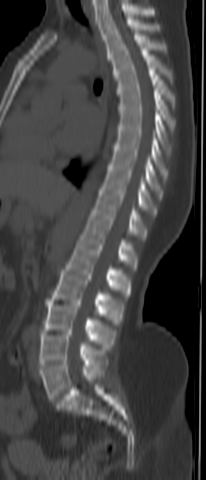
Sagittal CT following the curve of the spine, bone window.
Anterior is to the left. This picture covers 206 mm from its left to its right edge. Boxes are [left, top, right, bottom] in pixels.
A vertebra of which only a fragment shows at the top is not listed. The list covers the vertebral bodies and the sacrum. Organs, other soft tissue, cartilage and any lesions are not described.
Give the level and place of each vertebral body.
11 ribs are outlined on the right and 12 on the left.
Numbering runs down from C1 and counts 12 vertebrae as thoracic, with or without ribs. That leaves five lumbar vertebrae above the sacrum. Other ways of numbering can give other names.
Vertebral levels from the top down:
- T1: [94, 5, 108, 19]
- T2: [98, 20, 115, 34]
- T3: [106, 38, 122, 51]
- T4: [112, 55, 131, 71]
- T5: [117, 70, 137, 89]
- T6: [120, 90, 140, 109]
- T7: [120, 110, 141, 129]
- T8: [117, 130, 140, 149]
- T9: [111, 153, 134, 169]
- T10: [104, 173, 129, 194]
- T11: [94, 195, 122, 219]
- T12: [83, 220, 108, 244]
- L1: [68, 248, 99, 274]
- L2: [53, 274, 85, 300]
- L3: [45, 305, 75, 329]
- L4: [41, 335, 67, 359]
- L5: [42, 365, 69, 394]
- Sacrum and coccyx: [57, 385, 134, 469]